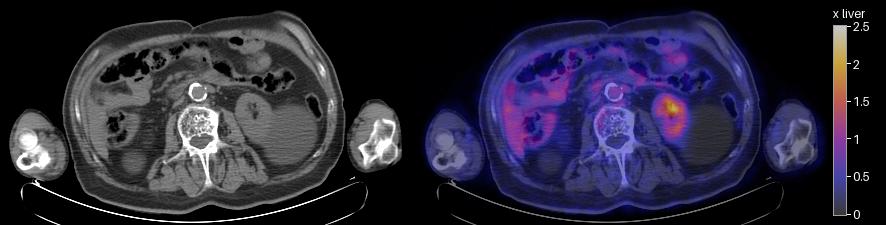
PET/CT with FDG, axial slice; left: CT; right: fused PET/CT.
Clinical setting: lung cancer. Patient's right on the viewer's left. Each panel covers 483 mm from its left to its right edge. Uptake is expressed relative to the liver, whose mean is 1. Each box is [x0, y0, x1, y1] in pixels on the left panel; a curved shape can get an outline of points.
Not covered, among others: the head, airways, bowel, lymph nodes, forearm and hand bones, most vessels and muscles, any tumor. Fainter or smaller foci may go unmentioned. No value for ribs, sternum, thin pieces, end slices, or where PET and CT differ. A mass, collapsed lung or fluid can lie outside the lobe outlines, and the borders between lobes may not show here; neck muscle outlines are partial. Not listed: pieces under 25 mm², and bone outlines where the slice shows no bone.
Abdominal level.
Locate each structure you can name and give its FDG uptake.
Anatomy and uptake:
- Left kidney: [235, 92, 274, 141]; about 1.1 x liver
- Liver: [96, 146, 106, 157]
- Aorta: [188, 83, 206, 100]; about 0.8 x liver
- IVC: [175, 97, 182, 104]
- Left paraspinal muscles: [212, 152, 261, 191]; about 0.2 x liver
- Right paraspinal muscles: [152, 163, 202, 194]; about 0.3 x liver
- Left psoas muscle: [224, 113, 242, 141]; about 0.3 x liver
- Right psoas muscle: [165, 120, 176, 150]
- Left humerus: [360, 119, 395, 166]; about 0.2 x liver
- Right humerus: [46, 154, 51, 164]
- Vertebra: outline 189,106 204,107 217,115 217,138 225,144 208,154 209,185 206,184 204,166 198,154 190,155 187,151 183,156 164,162 182,149 183,139 178,130 178,120; about 0.6 x liver
- Left ribs: [318, 67, 325, 75] and [328, 101, 333, 112] and [313, 151, 319, 156]
Increased uptake in or close to the left kidney lies at [254, 105, 260, 111]; up to 2.3 x liver.